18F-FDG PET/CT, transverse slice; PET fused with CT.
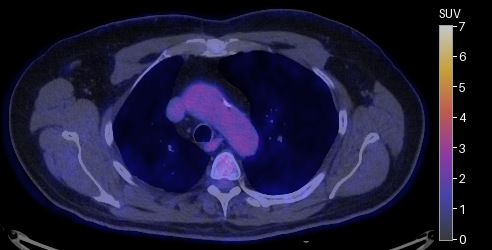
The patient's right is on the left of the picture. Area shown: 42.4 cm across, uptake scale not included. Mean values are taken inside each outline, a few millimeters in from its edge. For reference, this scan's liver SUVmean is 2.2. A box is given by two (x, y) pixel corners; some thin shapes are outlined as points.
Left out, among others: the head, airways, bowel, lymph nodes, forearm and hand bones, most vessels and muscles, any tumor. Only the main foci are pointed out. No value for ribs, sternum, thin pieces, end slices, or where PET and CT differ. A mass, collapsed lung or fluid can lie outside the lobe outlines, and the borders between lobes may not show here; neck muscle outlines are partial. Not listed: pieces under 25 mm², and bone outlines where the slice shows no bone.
Chest.
On this slice:
Left lower lobe: (244, 157)-(309, 194); SUVmean 0.8, well below the liver
Left upper lobe: (219, 52)-(338, 177); SUVmean 0.5, well below the liver
Right upper lobe: (113, 57)-(209, 191); SUVmean 0.6, well below the liver
Aorta: (187, 84)-(257, 156); SUVmean 2.1, similar to the liver
Left deep back muscles: (229, 198)-(261, 219); SUVmean 0.7
Right deep back muscles: (184, 196)-(220, 217); SUVmean 0.7
Left scapula: outline (370, 133) (375, 133) (377, 138) (364, 147) (358, 166) (330, 197) (335, 185) (357, 164) (361, 146)
Right scapula: outline (64, 131) (74, 132) (77, 135) (81, 161) (98, 184) (118, 201) (118, 205) (95, 197) (99, 193) (98, 187) (81, 166) (77, 145) (62, 135)
Sternum: (201, 40)-(233, 56)
Vertebrae (parts of two levels): (211, 152)-(240, 179) and (231, 187)-(238, 191) and (208, 188)-(239, 212) and (247, 199)-(258, 205); SUVmean 1.8
Right ribs: (131, 52)-(168, 90) and (106, 125)-(112, 145) and (115, 163)-(134, 184)
Left ribs: (314, 69)-(333, 88) and (338, 112)-(345, 135) and outline (321, 173) (319, 183) (302, 198) (265, 206) (240, 185) (242, 180) (247, 188) (257, 193) (285, 195) (302, 188)